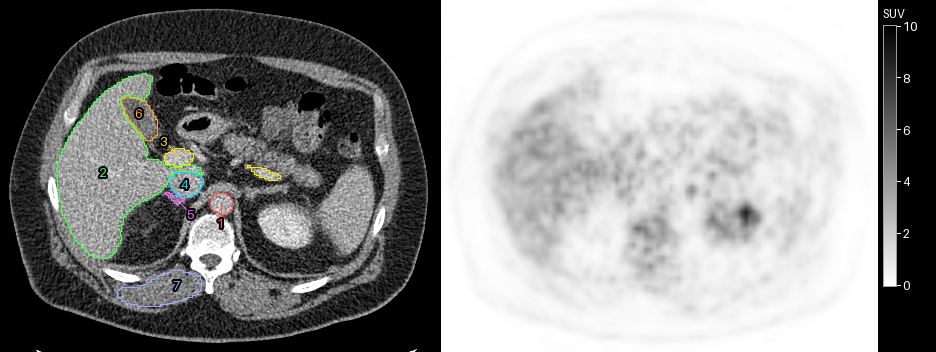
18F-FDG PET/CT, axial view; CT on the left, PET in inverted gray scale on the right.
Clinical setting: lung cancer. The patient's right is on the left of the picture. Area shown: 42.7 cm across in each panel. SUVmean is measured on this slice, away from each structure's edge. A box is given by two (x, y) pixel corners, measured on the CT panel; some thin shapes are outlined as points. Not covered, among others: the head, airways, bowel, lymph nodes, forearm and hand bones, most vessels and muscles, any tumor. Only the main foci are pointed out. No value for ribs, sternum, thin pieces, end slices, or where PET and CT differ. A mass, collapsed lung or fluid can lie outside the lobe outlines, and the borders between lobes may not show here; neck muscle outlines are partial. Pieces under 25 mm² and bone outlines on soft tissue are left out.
Abdomen.
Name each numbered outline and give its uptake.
1: aorta, SUVmean 2.4
2: liver, SUVmean 2.8
3: portal and splenic vein, SUVmean 2.5
4: inferior vena cava, SUVmean 2.5
5: right adrenal gland
6: gallbladder, SUVmean 1.4
7: right deep back muscles, SUVmean 0.8
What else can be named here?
Left adrenal gland: (244, 185)-(267, 200)
Left kidney: (258, 202)-(312, 247); SUVmean 3.3
Pancreas: outline (230, 133) (258, 139) (266, 144) (267, 150) (290, 156) (299, 164) (309, 164) (321, 176) (320, 183) (305, 186) (294, 180) (292, 174) (281, 175) (272, 167) (258, 166) (253, 158) (231, 154) (224, 147) (224, 138); SUVmean 1.9
Spleen: (318, 165)-(374, 254); SUVmean 1.4
Stomach: (182, 112)-(233, 141); SUVmean 1.3
Left deep back muscles: (216, 275)-(286, 315); SUVmean 0.9
Vertebrae (parts of two levels): (186, 215)-(233, 268) and outline (192, 267) (199, 267) (208, 272) (224, 269) (225, 267) (230, 267) (230, 269) (215, 277) (211, 281) (211, 292) (206, 292) (205, 278); SUVmean 3.3
Right ribs: (65, 112)-(73, 121) and (48, 178)-(56, 207) and (104, 269)-(136, 281)
Left ribs: (376, 145)-(387, 155) and (375, 207)-(384, 232) and (233, 252)-(238, 260) and (293, 278)-(329, 291)
Increased uptake in or close to the left kidney lies at (268, 215)-(278, 225) and (295, 204)-(317, 227); brightest of these: peak SUV 8.6 in this picture.